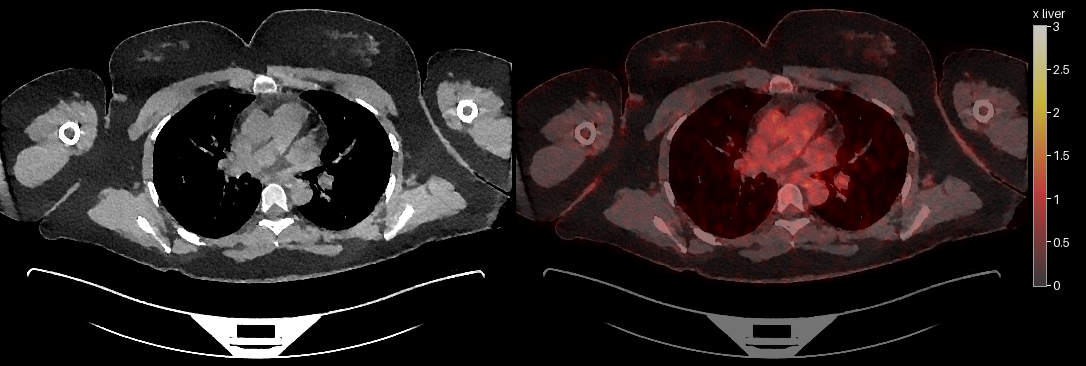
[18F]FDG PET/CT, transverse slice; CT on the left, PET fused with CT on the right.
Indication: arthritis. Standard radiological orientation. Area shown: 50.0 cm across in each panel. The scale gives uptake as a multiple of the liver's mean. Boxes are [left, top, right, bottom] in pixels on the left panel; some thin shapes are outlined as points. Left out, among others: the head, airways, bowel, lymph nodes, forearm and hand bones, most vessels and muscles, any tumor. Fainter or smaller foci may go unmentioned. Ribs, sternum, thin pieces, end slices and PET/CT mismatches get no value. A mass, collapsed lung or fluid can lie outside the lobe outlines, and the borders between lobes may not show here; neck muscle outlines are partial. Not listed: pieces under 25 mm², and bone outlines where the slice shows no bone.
Thoracic level.
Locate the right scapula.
At [138, 217, 169, 251].
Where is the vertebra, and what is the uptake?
At [261, 184, 287, 211] and [261, 218, 292, 236]; about 0.7 x liver.
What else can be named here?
Left humerus: [457, 98, 478, 122]; about 0.3 x liver
Left paraspinal muscles: [281, 226, 313, 245]; about 0.3 x liver
Lower lobe of the left lung: [299, 180, 384, 231]; about 0.3 x liver
Right humerus: [58, 121, 79, 145]; about 0.3 x liver
Pulmonary artery: outline 281,107 296,107 303,113 302,123 288,145 268,165 254,171 232,171 235,161 251,155 271,140 274,135 272,116 and [324, 178, 331, 186]; about 0.9 x liver
Right ribs: [151, 116, 170, 140] and [149, 182, 159, 206] and [180, 230, 205, 245]
Aorta: [242, 112, 272, 142] and [290, 181, 312, 205]; about 0.9 x liver
Left scapula: [385, 207, 413, 237]
Upper lobe of the left lung: [302, 90, 392, 185]; about 0.2 x liver
Right paraspinal muscles: [243, 227, 273, 248]; about 0.2 x liver
Lower lobe of the right lung: [163, 180, 261, 237]; about 0.2 x liver
Sternum: [254, 76, 276, 91]
Left ribs: [357, 99, 377, 114] and [389, 135, 397, 152] and [385, 176, 394, 203]
Upper lobe of the right lung: [153, 89, 254, 202]; about 0.2 x liver